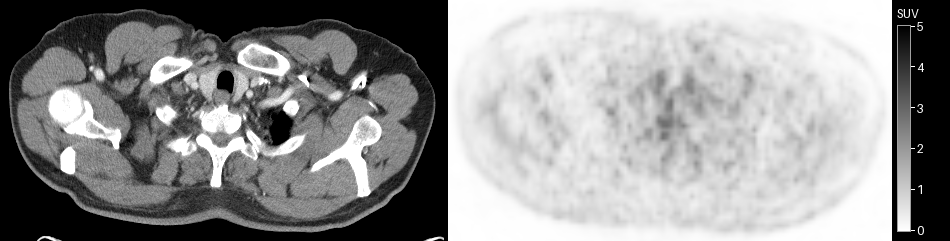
[18F]FDG PET/CT, axial slice; left: CT; right: PET, darker meaning more uptake.
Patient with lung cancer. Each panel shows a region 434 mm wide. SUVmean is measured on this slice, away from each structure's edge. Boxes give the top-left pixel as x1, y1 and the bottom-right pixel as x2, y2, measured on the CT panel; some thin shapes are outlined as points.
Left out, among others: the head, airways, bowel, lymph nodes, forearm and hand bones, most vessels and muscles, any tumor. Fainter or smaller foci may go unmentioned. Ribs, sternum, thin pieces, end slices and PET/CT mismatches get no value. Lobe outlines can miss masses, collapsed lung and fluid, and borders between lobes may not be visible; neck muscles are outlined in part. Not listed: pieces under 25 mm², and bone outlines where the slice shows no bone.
Level of the thoracic inlet.
Anatomy and uptake:
- Upper lobe of the left lung: x1=272 y1=112 x2=288 y2=142
- Left lobe of the thyroid: x1=223 y1=65 x2=248 y2=99; mean SUV 2.2
- Right lobe of the thyroid: x1=199 y1=65 x2=222 y2=98; mean SUV 2.0
- Left paraspinal muscles: x1=226 y1=154 x2=255 y2=183; mean SUV 1.1
- Right paraspinal muscles: x1=183 y1=150 x2=210 y2=179; mean SUV 0.9
- Left clavicle: x1=238 y1=43 x2=288 y2=73; mean SUV 1.0
- Right clavicle: x1=151 y1=55 x2=193 y2=83; mean SUV 1.0
- Right humerus: x1=49 y1=88 x2=84 y2=127; mean SUV 0.5
- Left scapula: outline 364,116 378,124 380,135 360,152 369,191 359,196 354,172 346,161 339,159 310,170 340,148 355,123; mean SUV 1.1
- Right scapula: outline 83,101 91,107 93,118 98,123 119,131 117,149 109,140 81,139 64,128 79,116 and x1=61 y1=147 x2=76 y2=173; mean SUV 0.8
- Vertebrae (parts of two levels): x1=202 y1=106 x2=241 y2=133 and outline 200,135 217,147 225,147 231,141 239,144 239,148 231,151 222,163 219,175 221,183 218,186 211,185 214,163 209,150 197,142 and x1=232 y1=138 x2=256 y2=159 and x1=182 y1=141 x2=196 y2=154; mean SUV 2.1
- Right ribs: x1=157 y1=106 x2=175 y2=123 and x1=169 y1=136 x2=190 y2=150
- Left ribs: x1=284 y1=98 x2=297 y2=113 and outline 246,129 269,149 281,146 289,138 302,135 304,137 301,143 288,153 272,156 263,153 259,146 256,149 246,136